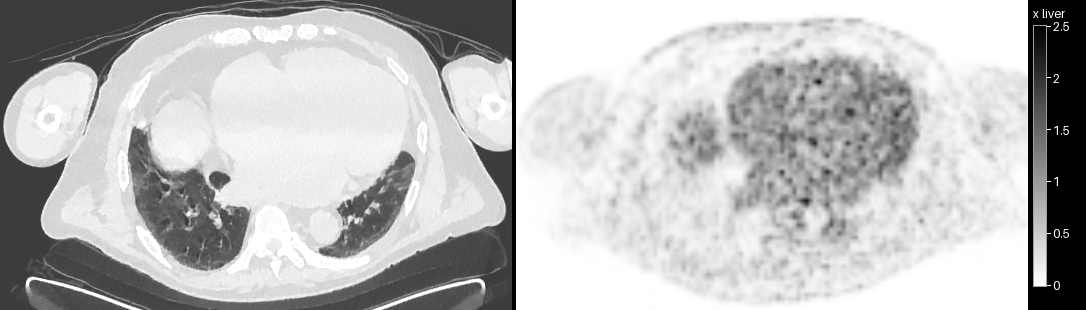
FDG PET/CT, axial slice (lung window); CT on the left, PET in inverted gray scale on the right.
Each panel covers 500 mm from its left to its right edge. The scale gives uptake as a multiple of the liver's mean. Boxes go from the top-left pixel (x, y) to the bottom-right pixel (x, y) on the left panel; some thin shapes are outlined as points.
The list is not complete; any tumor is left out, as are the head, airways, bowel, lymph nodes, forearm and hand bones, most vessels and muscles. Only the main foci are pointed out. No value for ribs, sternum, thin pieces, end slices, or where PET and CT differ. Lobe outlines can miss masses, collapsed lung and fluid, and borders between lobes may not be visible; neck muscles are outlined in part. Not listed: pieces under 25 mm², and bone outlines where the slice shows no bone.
Level of the lung bases and upper abdomen.
On this slice:
Liver: (150, 98) to (211, 166); here 0.8 times the whole liver's mean
Left lower lobe: (319, 152) to (415, 257); mean uptake 0.3 times the liver's
Right lower lobe: (127, 130) to (249, 271); mean uptake 0.2 times the liver's
Right middle lobe: (130, 127) to (142, 137)
Myocardium: outline (380, 71) (393, 77) (404, 91) (407, 126) (399, 147) (384, 166) (367, 175) (349, 178) (346, 173) (384, 147) (394, 129) (398, 105) (391, 88) (382, 81) (363, 84) (349, 93) (339, 107) (320, 116) (308, 130) (304, 119) (318, 102) (330, 96) (343, 82); mean uptake 1.1 times the liver's
Left atrium: (240, 134) to (342, 201); mean uptake 0.9 times the liver's
Right atrium: (214, 59) to (302, 158); mean uptake 1.0 times the liver's
Left ventricle: (309, 82) to (397, 173); mean uptake 1.1 times the liver's
Right ventricle: (282, 48) to (379, 116); mean uptake 0.9 times the liver's
Aorta: (310, 210) to (340, 243); mean uptake 0.9 times the liver's
Left deep back muscles: (280, 262) to (325, 283); mean uptake 0.2 times the liver's
Right deep back muscles: (232, 265) to (271, 284); mean uptake 0.4 times the liver's
Left humerus: (482, 93) to (506, 119); mean uptake 0.2 times the liver's
Right humerus: (37, 104) to (62, 132); mean uptake 0.2 times the liver's
Sternum: (262, 30) to (281, 42)
Vertebrae (parts of two levels): (254, 205) to (303, 267) and (271, 261) to (280, 277); mean uptake 0.6 times the liver's
Right ribs: (129, 71) to (150, 109) and (118, 150) to (128, 190) and outline (137, 225) (150, 234) (159, 247) (163, 260) (170, 267) (158, 260) (144, 246) (138, 237) and outline (250, 239) (255, 242) (255, 249) (246, 268) (226, 275) (224, 270) (238, 260) (249, 246)
Left ribs: (388, 57) to (407, 81) and (417, 122) to (427, 152) and (406, 181) to (419, 215) and outline (295, 233) (308, 250) (323, 258) (338, 261) (363, 256) (370, 258) (367, 263) (356, 267) (337, 269) (315, 266) (305, 260) (293, 244)